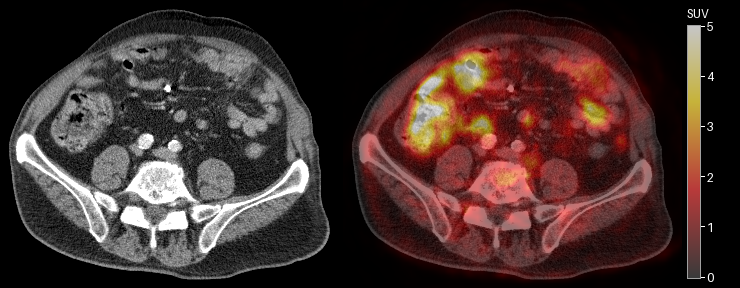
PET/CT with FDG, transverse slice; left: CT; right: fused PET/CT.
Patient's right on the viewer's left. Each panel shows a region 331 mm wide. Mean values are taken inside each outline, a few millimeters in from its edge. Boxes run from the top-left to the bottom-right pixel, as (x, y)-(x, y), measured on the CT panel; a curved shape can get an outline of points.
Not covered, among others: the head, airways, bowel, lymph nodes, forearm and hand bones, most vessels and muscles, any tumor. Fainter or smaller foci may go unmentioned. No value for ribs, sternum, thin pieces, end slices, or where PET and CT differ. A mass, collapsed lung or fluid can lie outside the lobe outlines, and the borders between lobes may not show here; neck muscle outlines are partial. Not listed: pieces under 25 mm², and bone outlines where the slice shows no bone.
The slice passes through the pelvis.
On this slice:
Left common iliac artery: (168, 140)-(182, 151)
Right iliac artery: (137, 134)-(151, 148)
Left common iliac vein: (154, 148)-(176, 161)
Right common iliac vein: (131, 145)-(140, 156)
Left paraspinal muscles: (160, 234)-(196, 265); mean SUV 0.6
Right paraspinal muscles: (109, 225)-(148, 259); mean SUV 0.8
Left gluteus medius: outline (286, 194) (296, 195) (296, 202) (279, 218) (234, 241) (221, 241) (223, 231) (241, 214); mean SUV 0.8
Right gluteus medius: outline (29, 166) (47, 175) (76, 200) (85, 217) (85, 225) (75, 224) (52, 202) (29, 173); mean SUV 0.7
Left iliopsoas muscle: (198, 160)-(239, 202); mean SUV 1.0
Right psoas muscle: (92, 146)-(128, 187); mean SUV 1.0
Left iliac bone: outline (297, 158) (301, 158) (308, 171) (302, 191) (282, 194) (235, 214) (217, 235) (213, 247) (201, 253) (198, 244) (201, 231) (223, 205) (245, 202) (264, 194) (288, 173); mean SUV 0.9
Right iliac bone: outline (23, 132) (33, 135) (43, 156) (58, 171) (88, 189) (107, 223) (107, 234) (102, 242) (89, 231) (88, 219) (71, 191) (30, 162) (18, 161) (17, 140); mean SUV 0.9
Sacrum: (191, 205)-(219, 222) and (95, 192)-(117, 211) and (180, 211)-(184, 218); mean SUV 0.8
Vertebra: (126, 162)-(193, 204) and (125, 214)-(147, 227) and (160, 217)-(182, 230) and (151, 229)-(156, 247); mean SUV 1.7
There is also increased uptake at (68, 75)-(101, 135), (111, 60)-(139, 88), (131, 119)-(144, 128), (82, 128)-(87, 142) and (245, 106)-(249, 111) (brightest of these: peak above the display maximum of SUV 5), outside the named organs.